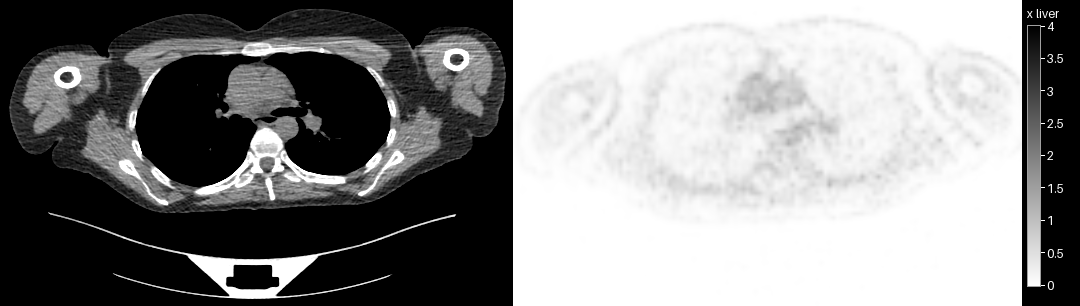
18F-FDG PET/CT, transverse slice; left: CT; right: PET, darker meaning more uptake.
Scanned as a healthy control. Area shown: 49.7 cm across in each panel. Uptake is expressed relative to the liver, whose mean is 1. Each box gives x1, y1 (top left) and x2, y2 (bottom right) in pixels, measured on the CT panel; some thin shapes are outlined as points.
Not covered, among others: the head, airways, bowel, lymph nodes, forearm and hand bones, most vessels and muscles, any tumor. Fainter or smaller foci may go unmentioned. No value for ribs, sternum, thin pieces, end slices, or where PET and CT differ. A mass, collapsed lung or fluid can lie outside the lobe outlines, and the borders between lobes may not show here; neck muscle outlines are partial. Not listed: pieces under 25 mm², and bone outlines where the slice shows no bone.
Thoracic level.
[{"structure": "left lower lobe", "location": "x1=285 y1=112 x2=389 y2=174", "uptake": "mean uptake 0.2 times the liver's"}, {"structure": "right lower lobe", "location": "x1=138 y1=120 x2=255 y2=185", "uptake": "mean uptake 0.2 times the liver's"}, {"structure": "left upper lobe", "location": "x1=267 y1=52 x2=387 y2=123", "uptake": "mean uptake 0.2 times the liver's"}, {"structure": "right upper lobe", "location": "x1=137 y1=57 x2=255 y2=132", "uptake": "mean uptake 0.2 times the liver's"}, {"structure": "aorta", "location": "x1=230 y1=64 x2=258 y2=94 and x1=275 y1=117 x2=298 y2=139", "uptake": "mean uptake 0.9 times the liver's"}, {"structure": "pulmonary artery", "location": "outline 272,68 288,79 288,94 279,100 265,100 256,111 248,114 229,114 231,108 254,97 and x1=308 y1=116 x2=320 y2=127", "uptake": "mean uptake 0.7 times the liver's"}, {"structure": "left deep back muscles", "location": "x1=274 y1=178 x2=305 y2=195", "uptake": "mean uptake 0.4 times the liver's"}, {"structure": "right deep back muscles", "location": "x1=231 y1=179 x2=265 y2=198", "uptake": "mean uptake 0.4 times the liver's"}, {"structure": "left humerus", "location": "x1=443 y1=48 x2=469 y2=70", "uptake": "mean uptake 0.3 times the liver's"}, {"structure": "right humerus", "location": "x1=54 y1=66 x2=80 y2=88", "uptake": "mean uptake 0.2 times the liver's"}, {"structure": "left scapula", "location": "x1=359 y1=151 x2=402 y2=194"}, {"structure": "right scapula", "location": "x1=119 y1=159 x2=166 y2=204"}, {"structure": "sternum", "location": "x1=242 y1=43 x2=273 y2=55"}, {"structure": "vertebrae (parts of two levels)", "location": "x1=251 y1=128 x2=282 y2=149 and outline 265,153 268,153 269,155 274,155 277,158 279,158 280,164 284,167 284,169 281,169 280,171 272,171 272,169 275,166 275,158 272,157 271,155 263,155 257,161 260,172 254,172 250,180 247,183 243,184 242,186 235,186 240,176 243,173 248,172 251,169 252,165 254,164 254,158 256,158 257,155 264,155 and x1=285 y1=172 x2=299 y2=180 and x1=266 y1=178 x2=274 y2=198"}, {"structure": "right ribs", "location": "x1=143 y1=70 x2=159 y2=95 and x1=129 y1=112 x2=136 y2=129 and x1=132 y1=141 x2=140 y2=158 and outline 249,152 251,162 234,183 219,191 205,194 197,192 230,176 243,163 and x1=152 y1=167 x2=173 y2=188"}, {"structure": "left ribs", "location": "x1=368 y1=68 x2=384 y2=86 and x1=388 y1=101 x2=394 y2=115 and x1=388 y1=128 x2=394 y2=144 and outline 284,151 301,169 319,175 339,176 344,178 344,181 325,183 301,178 282,160 281,155 and x1=365 y1=153 x2=381 y2=172"}]